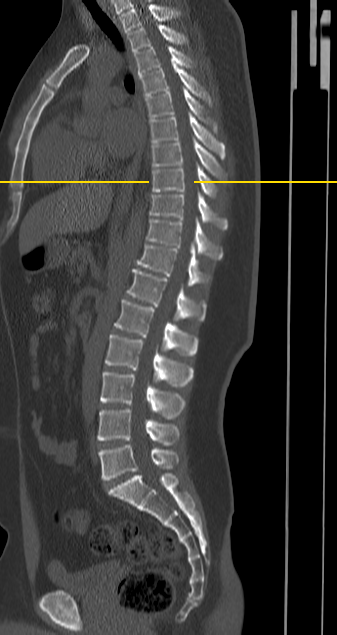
Sagittal CT along the spine; the yellow line, broken over the vertebra, marks the level of the next picture.
The line runs through the body of T8.
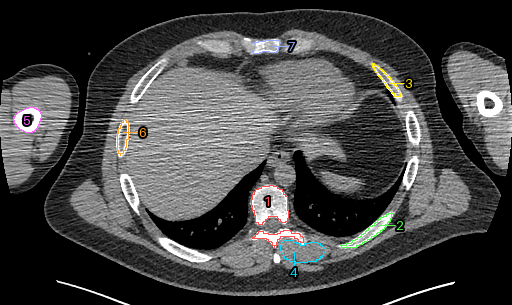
Transverse CT slice, soft-tissue window.
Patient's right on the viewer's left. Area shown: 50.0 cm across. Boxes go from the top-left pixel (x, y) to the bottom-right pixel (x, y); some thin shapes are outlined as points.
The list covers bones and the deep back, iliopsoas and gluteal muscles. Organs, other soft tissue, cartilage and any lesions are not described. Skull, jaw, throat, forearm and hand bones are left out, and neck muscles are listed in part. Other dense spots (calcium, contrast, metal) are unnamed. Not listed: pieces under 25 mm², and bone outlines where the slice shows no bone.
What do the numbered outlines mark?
1: T8 vertebra
2: left 8th rib
3: left 5th rib
4: left deep back muscles
5: right humerus
6: right 6th rib
7: sternum
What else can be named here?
Part of T7: (274, 254) to (279, 261)
Left 6th rib: (406, 111) to (419, 142)
Left 7th rib: (403, 156) to (417, 187)
Right 5th rib: outline (158, 62) (160, 62) (157, 67) (162, 68) (159, 73) (134, 101) (131, 97) (135, 86) (144, 74)
Right 7th rib: (120, 174) to (137, 212)
Right 8th rib: outline (160, 237) (210, 258) (205, 261) (191, 261) (175, 255) (161, 244) (158, 239)
Left humerus: (477, 90) to (502, 116)
Right deep back muscles: (226, 240) to (270, 267)